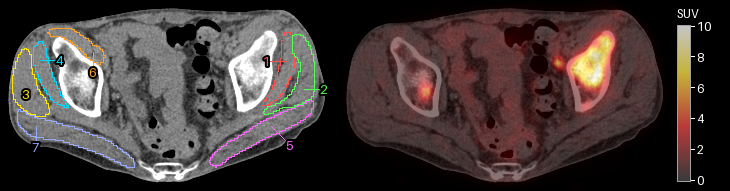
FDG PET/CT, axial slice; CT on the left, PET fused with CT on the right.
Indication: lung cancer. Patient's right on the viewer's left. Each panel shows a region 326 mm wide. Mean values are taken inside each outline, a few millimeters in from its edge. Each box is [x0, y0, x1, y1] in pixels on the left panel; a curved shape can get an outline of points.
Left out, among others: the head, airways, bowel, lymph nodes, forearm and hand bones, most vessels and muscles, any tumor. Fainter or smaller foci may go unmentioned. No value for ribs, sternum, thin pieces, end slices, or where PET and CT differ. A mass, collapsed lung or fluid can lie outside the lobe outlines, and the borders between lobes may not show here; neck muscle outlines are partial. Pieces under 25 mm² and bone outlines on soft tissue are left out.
The slice passes through the pelvis.
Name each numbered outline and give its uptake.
1: left gluteus minimus, SUVmean 0.7
2: left gluteus medius, SUVmean 0.7
3: right gluteus medius, SUVmean 0.6
4: right gluteus minimus, SUVmean 0.7
5: left gluteus maximus, SUVmean 0.5
6: right iliopsoas, SUVmean 0.7
7: right gluteus maximus, SUVmean 0.5
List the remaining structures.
Left external iliac artery: [221, 32, 228, 40]
Right external iliac artery: [101, 41, 108, 47]
Left external iliac vein: [212, 40, 222, 56]
Right external iliac vein: [107, 48, 114, 56]
Left iliopsoas: [224, 15, 274, 54]; SUVmean 1.0
Left ilium: [228, 31, 276, 110]; SUVmean 2.0 outside the focus
Right ilium and acetabulum: [52, 37, 101, 116]; SUVmean 1.1 away from the focus
Sacrum: [139, 162, 197, 179]; SUVmean 0.6
Focal uptake in the left ilium, at [232, 34, 274, 88]: peak above SUV 10, the top of the scale. There is a focus of increased uptake in the right ilium (peak SUV 5.3 in this picture), at [84, 87, 91, 97].
Further areas of uptake in the abdomen or pelvis: [217, 58, 224, 66]; peak SUV 7.0 in this picture.